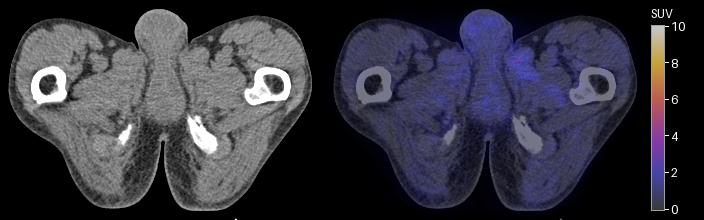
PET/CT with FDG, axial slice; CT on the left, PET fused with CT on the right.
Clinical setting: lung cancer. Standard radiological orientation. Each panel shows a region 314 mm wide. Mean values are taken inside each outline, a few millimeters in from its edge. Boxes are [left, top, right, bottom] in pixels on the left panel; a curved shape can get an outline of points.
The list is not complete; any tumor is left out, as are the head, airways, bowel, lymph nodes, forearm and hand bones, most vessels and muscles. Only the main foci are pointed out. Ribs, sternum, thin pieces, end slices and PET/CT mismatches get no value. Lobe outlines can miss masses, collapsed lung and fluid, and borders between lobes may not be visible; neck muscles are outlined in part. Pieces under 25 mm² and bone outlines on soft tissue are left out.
Pelvic level.
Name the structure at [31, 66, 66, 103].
Right femur, SUVmean 0.3.
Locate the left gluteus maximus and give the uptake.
Outline 270,114 280,115 280,122 246,175 220,195 202,196 198,187 199,169 229,156 242,137; SUVmean 0.7.
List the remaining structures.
Left femur: [245, 67, 290, 104]; SUVmean 0.4
Right gluteus maximus: outline 50,114 61,115 80,128 91,156 117,166 121,174 117,187 97,187 85,178 70,152 45,122 45,115; SUVmean 0.6
Left inferior pubic (ischiopubic) ramus and ischium: [187, 115, 217, 153]; SUVmean 0.4
Right ischium: [118, 125, 130, 144]